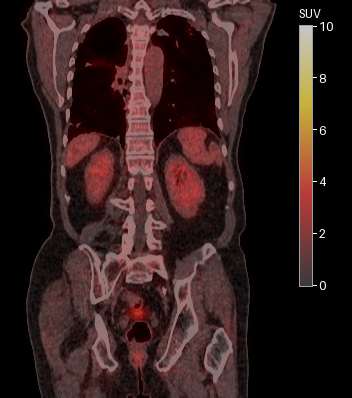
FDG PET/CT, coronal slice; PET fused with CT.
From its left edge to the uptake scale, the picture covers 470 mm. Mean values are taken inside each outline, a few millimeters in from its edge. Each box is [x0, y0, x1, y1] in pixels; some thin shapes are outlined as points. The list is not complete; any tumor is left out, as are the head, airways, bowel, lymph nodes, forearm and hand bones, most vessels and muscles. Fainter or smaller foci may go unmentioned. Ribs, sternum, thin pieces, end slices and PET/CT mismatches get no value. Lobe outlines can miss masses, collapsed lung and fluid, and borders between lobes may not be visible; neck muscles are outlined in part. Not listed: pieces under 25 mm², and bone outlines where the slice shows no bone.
The plane lies in the back part of the trunk.
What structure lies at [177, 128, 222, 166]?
Spleen, mean SUV 2.2, similar to the liver.
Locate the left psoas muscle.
Outline 156,182 161,191 169,221 164,219 157,207 158,199 154,187.
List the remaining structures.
Aorta: [144, 45, 163, 106]; mean SUV 1.6, below the liver
Lower lobe of the left lung: [153, 41, 218, 144]; mean SUV 0.6, well below the liver
Left femur: [204, 329, 231, 382]; mean SUV 0.6
Middle lobe of the right lung: [79, 79, 100, 87]
Lower lobe of the right lung: [68, 73, 125, 145]; mean SUV 0.6, well below the liver
Right clavicle: [56, 0, 67, 7]
Upper lobe of the left lung: [152, 15, 210, 61]; mean SUV 0.5, well below the liver
Right kidney: [84, 148, 114, 202]; mean SUV 2.5, similar to the liver
Left kidney: [164, 154, 204, 217]; mean SUV 2.4, similar to the liver
Right iliac bone: [78, 244, 105, 303]; mean SUV 1.1
Right gluteus maximus: [42, 282, 78, 397]; mean SUV 0.8
Left paraspinal muscles: [148, 0, 163, 7]
Right scapula: outline 36,2 50,2 47,14 57,28 69,26 74,21 71,29 61,31 55,41 55,87 63,98 60,106 57,92 54,89 53,78 54,36 45,15 36,10; mean SUV 0.9
Left iliac bone, acetabulum and ischium: outline 207,242 214,248 215,252 210,255 209,260 202,266 199,264 196,267 196,273 190,283 193,313 196,315 198,328 187,343 184,344 179,356 169,367 165,371 158,371 155,364 166,350 170,330 178,309 175,285 178,280 184,280 193,271 194,263 200,260 203,254 203,246; mean SUV 0.9
Left clavicle: [208, 0, 231, 8]; mean SUV 1.1
Left ribs: [161, 9, 195, 22] and [150, 26, 153, 33] and [202, 32, 208, 40] and [209, 49, 214, 57] and [213, 68, 217, 74] and [215, 83, 220, 93] and [215, 98, 219, 108] and [218, 118, 221, 130] and [222, 146, 226, 155] and [229, 182, 232, 189]
Left iliacus muscle: [176, 257, 193, 277]; mean SUV 0.7
Left scapula: outline 214,9 218,19 231,21 233,24 230,46 236,56 237,82 229,104 229,38 226,30 213,22 212,13 and [232, 0, 248, 3]; mean SUV 1.0
Left gluteus minimus: [192, 283, 207, 324]; mean SUV 1.0
Right paraspinal muscles: [117, 0, 135, 7]; mean SUV 1.2
Liver: [65, 133, 99, 166]; mean SUV 2.2
Upper lobe of the right lung: [73, 19, 126, 80]; mean SUV 0.5, well below the liver
Right ribs: [103, 11, 110, 12] and [81, 24, 88, 33] and [127, 24, 130, 31] and [72, 43, 76, 52] and [68, 58, 73, 67] and [67, 71, 71, 80] and [67, 88, 71, 98] and [66, 109, 69, 121] and [63, 135, 66, 147] and [61, 165, 63, 175] and [64, 195, 69, 202]
Right pelvic bone: [92, 312, 116, 371]; mean SUV 0.9
Vertebrae (parts of 16 levels): [134, 0, 149, 10] and [117, 6, 137, 18] and [145, 8, 163, 20] and [131, 26, 148, 40] and [131, 41, 147, 52] and [133, 49, 144, 65] and [131, 66, 141, 78] and [130, 77, 142, 89] and [129, 90, 148, 102] and [127, 103, 149, 117] and [126, 120, 151, 134] and [126, 137, 153, 153] and [126, 156, 152, 174] and [144, 176, 151, 189] and [128, 178, 133, 189] and [114, 197, 132, 213] and [147, 199, 153, 209] and [122, 216, 133, 236] and [145, 216, 163, 232] and [121, 233, 132, 249] and [147, 235, 160, 249]; mean SUV 1.8
Left gluteus medius: [197, 255, 231, 324]; mean SUV 0.8
Right gluteus medius: [64, 248, 88, 301]; mean SUV 0.8
Sacrum: [101, 252, 165, 296]; mean SUV 1.2
Further areas of uptake in the abdomen or pelvis: [134, 310, 141, 314]; SUV up to 4.5 here.